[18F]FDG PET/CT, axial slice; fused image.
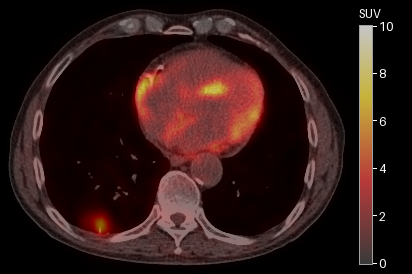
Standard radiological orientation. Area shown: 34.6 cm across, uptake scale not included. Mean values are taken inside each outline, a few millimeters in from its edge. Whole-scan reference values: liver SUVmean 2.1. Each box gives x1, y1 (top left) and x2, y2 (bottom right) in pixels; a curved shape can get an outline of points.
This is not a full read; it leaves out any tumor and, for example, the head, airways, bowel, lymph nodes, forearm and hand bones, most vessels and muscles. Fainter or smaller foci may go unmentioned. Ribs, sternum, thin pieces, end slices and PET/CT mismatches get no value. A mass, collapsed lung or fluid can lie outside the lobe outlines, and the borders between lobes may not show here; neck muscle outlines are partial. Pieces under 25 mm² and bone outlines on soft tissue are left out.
Chest.
| Structure | Location | Uptake |
|---|---|---|
| left lower lobe | x1=203 y1=104 x2=307 y2=234 | SUVmean 0.4, well below the liver |
| right lower lobe | x1=40 y1=109 x2=168 y2=232 | SUVmean 0.5, well below the liver |
| right middle lobe | x1=45 y1=35 x2=190 y2=117 | SUVmean 0.3, well below the liver |
| left upper lobe | outline 209,36 235,39 275,59 295,81 302,103 283,106 263,121 266,89 262,76 255,66 235,52 217,45 | SUVmean 0.4, well below the liver |
| myocardium | outline 237,69 253,70 261,76 265,100 253,131 242,140 228,143 226,136 235,133 253,111 256,103 254,82 250,78 237,78 218,94 193,95 208,82 | SUVmean 5.1, well above the liver |
| left atrium | x1=171 y1=116 x2=224 y2=151 | SUVmean 2.0, similar to the liver |
| right atrium | x1=133 y1=70 x2=182 y2=138 | SUVmean 2.9, above the liver |
| left ventricle | x1=189 y1=78 x2=255 y2=137 | SUVmean 2.7, above the liver |
| right ventricle | x1=165 y1=47 x2=241 y2=100 | SUVmean 1.9, similar to the liver |
| aorta | x1=191 y1=153 x2=222 y2=186 | SUVmean 1.4, below the liver |
| left deep back muscles | x1=183 y1=235 x2=227 y2=254 | SUVmean 0.7 |
| right deep back muscles | x1=131 y1=232 x2=172 y2=252 | SUVmean 0.8 |
| sternum | x1=165 y1=26 x2=192 y2=34 | - |
| vertebrae (parts of two levels) | x1=157 y1=172 x2=199 y2=226 and x1=163 y1=227 x2=192 y2=245 | SUVmean 1.4 |
| right ribs | x1=46 y1=55 x2=70 y2=86 and x1=32 y1=112 x2=42 y2=140 and x1=34 y1=158 x2=44 y2=189 and outline 154,206 158,209 158,217 144,233 123,240 110,241 112,237 141,224 150,215 and x1=48 y1=209 x2=84 y2=240 | - |
| left ribs | x1=293 y1=75 x2=309 y2=101 and x1=308 y1=121 x2=316 y2=146 and x1=305 y1=161 x2=313 y2=188 and x1=274 y1=203 x2=302 y2=237 and outline 199,209 207,221 218,230 252,241 234,243 211,237 196,218 | - |
A focus of increased uptake lies in the right lung field, in or next to the right lower lobe, at x1=90 y1=214 x2=109 y2=235; peak SUV 6.3 in this picture.